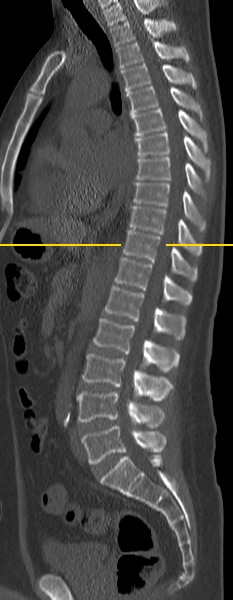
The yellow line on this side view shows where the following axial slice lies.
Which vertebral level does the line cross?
The line crosses the T11 vertebral body.
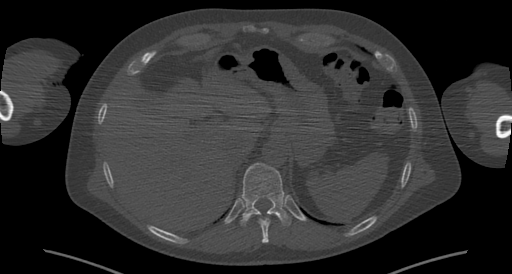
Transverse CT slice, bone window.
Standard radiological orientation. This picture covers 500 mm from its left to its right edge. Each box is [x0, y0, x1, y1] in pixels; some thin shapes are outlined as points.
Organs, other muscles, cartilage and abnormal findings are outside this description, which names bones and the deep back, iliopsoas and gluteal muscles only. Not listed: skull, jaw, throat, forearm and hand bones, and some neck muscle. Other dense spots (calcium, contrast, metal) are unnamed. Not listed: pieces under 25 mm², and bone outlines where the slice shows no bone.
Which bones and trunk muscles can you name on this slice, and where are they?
On this slice:
- Part of T10: [258, 219, 270, 242]
- T11 vertebra: [241, 163, 290, 225]
- Left 7th rib: [386, 54, 396, 71]
- Left 8th rib: [409, 108, 416, 130]
- Left 9th rib: [401, 163, 410, 188]
- Left 10th rib: [343, 217, 376, 236]
- Left 11th rib: [284, 196, 306, 220]
- Right 7th rib: [127, 62, 139, 74]
- Right 8th rib: [98, 103, 106, 124]
- Right 9th rib: [103, 162, 113, 188]
- Right 10th rib: [147, 226, 188, 244]
- Right 11th rib: [224, 198, 243, 223]
- Left humerus: [495, 114, 511, 138]
- Right humerus: [0, 90, 13, 121]
- Left deep back muscles: [269, 223, 330, 247]
- Right deep back muscles: [206, 223, 260, 248]